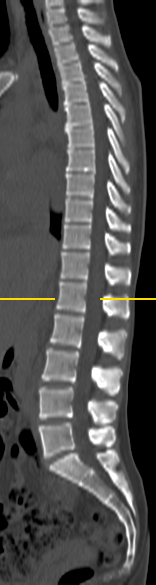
The yellow line on this side view shows where the following axial slice lies.
The line crosses the L1 vertebral body.
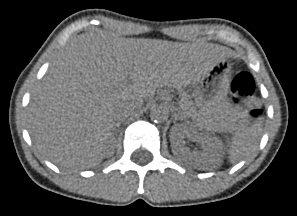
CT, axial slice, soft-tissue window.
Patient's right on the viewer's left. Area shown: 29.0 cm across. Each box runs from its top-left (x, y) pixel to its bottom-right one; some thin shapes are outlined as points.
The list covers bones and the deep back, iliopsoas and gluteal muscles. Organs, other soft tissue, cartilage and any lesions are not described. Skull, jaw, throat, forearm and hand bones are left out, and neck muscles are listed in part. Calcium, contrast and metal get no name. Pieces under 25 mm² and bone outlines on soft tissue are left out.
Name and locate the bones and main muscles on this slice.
| Structure | Location |
|---|---|
| L1 vertebra | outline (136, 121) (155, 126) (159, 156) (184, 171) (182, 173) (172, 166) (165, 166) (162, 171) (150, 168) (142, 175) (141, 193) (137, 191) (139, 174) (136, 170) (122, 173) (113, 168) (104, 171) (124, 156) (125, 131) |
| left 8th rib | (261, 84) to (266, 95) |
| left 9th rib | (269, 106) to (272, 115) |
| left 10th rib | (261, 135) to (266, 148) |
| left 11th rib | (230, 161) to (243, 172) |
| left 12th rib | (199, 173) to (212, 177) |
| right 8th rib | (38, 64) to (48, 77) |
| right 9th rib | (22, 93) to (28, 105) |
| right 10th rib | (22, 130) to (29, 143) |
| right 11th rib | (45, 161) to (57, 171) |
| right 12th rib | (81, 172) to (92, 175) |
| left deep back muscles | (146, 170) to (214, 200) |
| right deep back muscles | (79, 173) to (137, 198) |